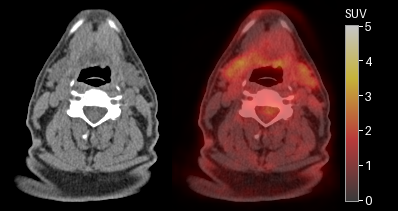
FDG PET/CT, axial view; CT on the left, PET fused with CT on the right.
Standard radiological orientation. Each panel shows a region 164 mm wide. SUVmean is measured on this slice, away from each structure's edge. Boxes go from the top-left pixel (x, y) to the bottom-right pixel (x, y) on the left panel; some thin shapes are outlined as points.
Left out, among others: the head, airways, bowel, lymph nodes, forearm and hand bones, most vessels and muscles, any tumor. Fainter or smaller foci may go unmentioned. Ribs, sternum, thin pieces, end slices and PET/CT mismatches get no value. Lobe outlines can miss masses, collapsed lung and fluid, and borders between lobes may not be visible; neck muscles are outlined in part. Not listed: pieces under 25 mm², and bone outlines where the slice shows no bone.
The slice passes through the middle of the neck.
Cervical vertebra (67, 90) to (120, 126): mean SUV 1.5.